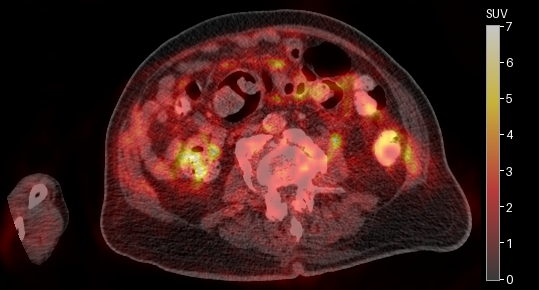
[18F]FDG PET/CT, transverse slice; PET fused with CT.
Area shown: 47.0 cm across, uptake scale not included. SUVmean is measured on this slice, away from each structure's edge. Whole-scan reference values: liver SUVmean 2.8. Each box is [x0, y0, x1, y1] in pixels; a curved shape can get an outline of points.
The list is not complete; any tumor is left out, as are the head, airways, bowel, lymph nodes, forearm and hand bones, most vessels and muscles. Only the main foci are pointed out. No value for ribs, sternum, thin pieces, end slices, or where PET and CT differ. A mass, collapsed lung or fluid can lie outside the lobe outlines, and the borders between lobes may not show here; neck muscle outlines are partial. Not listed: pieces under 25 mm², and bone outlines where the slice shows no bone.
Abdominal level.
Aorta, [263, 114, 285, 133], mean SUV 2.7, similar to the liver. IVC at [246, 125, 256, 132]. Left paraspinal muscles, [303, 199, 360, 247], mean SUV 1.0. Right paraspinal muscles, [223, 217, 290, 255], mean SUV 0.8. Left psoas muscle, [318, 137, 347, 182], mean SUV 1.9. The right psoas muscle is at [224, 165, 248, 202], mean SUV 1.6. The vertebrae (parts of two levels) are at [257, 133, 344, 218] and [251, 136, 270, 150] and [275, 202, 285, 218] and [292, 222, 300, 236], mean SUV 2.3.
There is also increased uptake at [177, 149, 206, 182], [379, 132, 398, 151], [209, 145, 219, 158], [404, 150, 410, 160] and [297, 92, 306, 97] (brightest of these: SUV up to 6.7 here), outside the named organs. Uptake is also increased at [331, 135, 340, 146] (SUV up to 6.9 here).